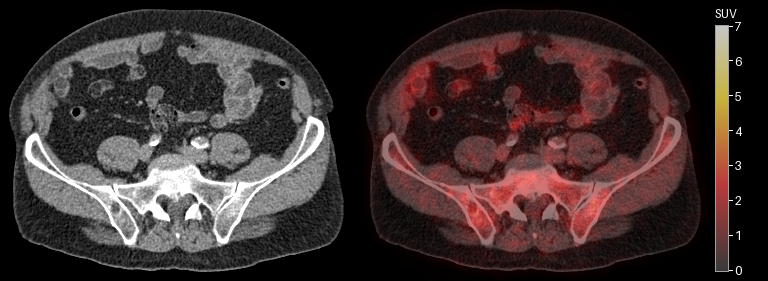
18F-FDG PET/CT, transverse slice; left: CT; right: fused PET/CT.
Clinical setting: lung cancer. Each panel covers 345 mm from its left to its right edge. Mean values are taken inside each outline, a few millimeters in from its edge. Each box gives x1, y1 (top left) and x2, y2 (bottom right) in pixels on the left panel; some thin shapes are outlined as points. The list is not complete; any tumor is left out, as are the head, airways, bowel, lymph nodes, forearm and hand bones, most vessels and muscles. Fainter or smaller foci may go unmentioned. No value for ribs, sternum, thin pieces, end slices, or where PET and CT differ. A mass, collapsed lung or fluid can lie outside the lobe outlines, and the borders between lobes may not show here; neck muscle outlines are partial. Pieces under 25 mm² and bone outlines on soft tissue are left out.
Pelvis.
[{"structure": "left iliac artery", "location": "x1=192 y1=136 x2=208 y2=148"}, {"structure": "right iliac artery", "location": "x1=149 y1=134 x2=160 y2=145"}, {"structure": "left iliac vein", "location": "x1=181 y1=145 x2=209 y2=162", "uptake": "SUVmean 1.3"}, {"structure": "right iliac vein", "location": "x1=138 y1=145 x2=151 y2=161"}, {"structure": "left deep back muscles", "location": "x1=183 y1=222 x2=211 y2=249", "uptake": "SUVmean 0.8"}, {"structure": "right deep back muscles", "location": "x1=140 y1=222 x2=173 y2=250", "uptake": "SUVmean 1.0"}, {"structure": "left gluteus maximus", "location": "x1=238 y1=219 x2=274 y2=238", "uptake": "SUVmean 0.6"}, {"structure": "right gluteus maximus", "location": "x1=80 y1=225 x2=116 y2=244", "uptake": "SUVmean 0.6"}, {"structure": "left gluteus medius", "location": "outline 323,142 328,149 325,170 310,196 270,215 247,215 249,206 264,189 294,173", "uptake": "SUVmean 0.9"}, {"structure": "right gluteus medius", "location": "outline 27,163 99,203 105,211 105,221 66,212 44,201 27,179", "uptake": "SUVmean 0.8"}, {"structure": "left iliacus", "location": "outline 298,128 302,128 302,138 290,161 256,178 243,179 237,175 258,157 279,156", "uptake": "SUVmean 0.9"}, {"structure": "left psoas", "location": "x1=210 y1=133 x2=248 y2=164", "uptake": "SUVmean 0.8"}, {"structure": "right psoas", "location": "x1=100 y1=137 x2=137 y2=168", "uptake": "SUVmean 0.8"}, {"structure": "right iliacus", "location": "x1=64 y1=165 x2=108 y2=182", "uptake": "SUVmean 0.9"}, {"structure": "left ilium", "location": "outline 309,116 322,122 322,139 317,147 290,170 255,192 231,229 228,241 218,242 214,232 215,216 237,192 238,183 257,182 290,162 300,147", "uptake": "SUVmean 1.8"}, {"structure": "right ilium", "location": "outline 33,133 39,134 45,152 67,176 89,185 111,186 136,222 134,244 124,244 106,209 94,196 46,172 27,158 26,140", "uptake": "SUVmean 1.7"}, {"structure": "sacrum", "location": "x1=114 y1=165 x2=236 y2=221 and x1=186 y1=205 x2=200 y2=219", "uptake": "SUVmean 2.0"}]